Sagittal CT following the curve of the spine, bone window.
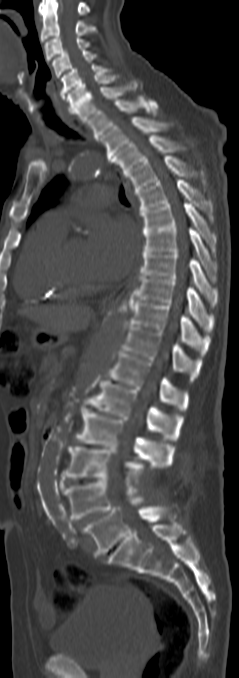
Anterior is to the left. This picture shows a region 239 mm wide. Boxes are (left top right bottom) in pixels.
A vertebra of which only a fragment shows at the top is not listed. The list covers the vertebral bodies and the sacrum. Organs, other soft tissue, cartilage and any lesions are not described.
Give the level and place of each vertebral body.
The vertebral bodies shown are:
- C2: (40 0 59 41) (only partly shown)
- C3: (45 39 61 57)
- C4: (54 56 69 72)
- C5: (62 72 79 89)
- C6: (62 86 86 103)
- C7: (75 99 94 117)
- T1: (90 113 110 133)
- T2: (105 129 125 151)
- T3: (116 146 141 170)
- T4: (131 164 155 186)
- T5: (139 186 164 206)
- T6: (142 207 173 230)
- T7: (145 230 176 251)
- T8: (142 255 176 275)
- T9: (138 279 173 302)
- T10: (134 303 167 329)
- T11: (128 330 161 357)
- T12: (111 355 149 385)
- L1: (93 381 136 416)
- L2: (81 414 122 445)
- L3: (65 447 108 476)
- L4: (67 481 108 518)
- L5: (88 509 126 551)
- Sacrum and coccyx: (107 525 215 656)